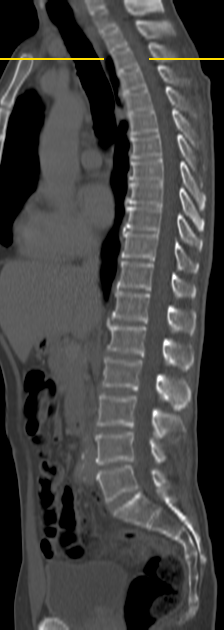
The yellow line on this side view shows where the following axial slice lies.
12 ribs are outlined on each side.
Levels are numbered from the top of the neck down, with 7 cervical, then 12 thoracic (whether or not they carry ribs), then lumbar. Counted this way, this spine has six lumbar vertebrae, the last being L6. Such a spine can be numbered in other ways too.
The slice is at T3.
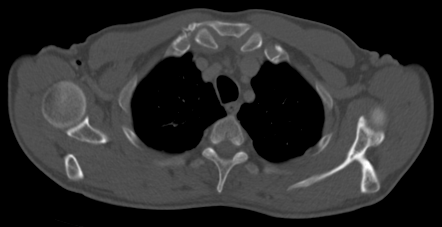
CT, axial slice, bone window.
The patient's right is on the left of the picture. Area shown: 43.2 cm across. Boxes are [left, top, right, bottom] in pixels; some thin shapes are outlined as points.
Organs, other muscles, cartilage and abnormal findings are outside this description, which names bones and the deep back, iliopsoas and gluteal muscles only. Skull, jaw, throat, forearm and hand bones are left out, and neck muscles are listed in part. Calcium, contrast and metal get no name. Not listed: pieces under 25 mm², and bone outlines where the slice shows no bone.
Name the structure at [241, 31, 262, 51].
Left clavicle.
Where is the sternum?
At [203, 21, 251, 37].
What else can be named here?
Left 3rd rib: [317, 135, 330, 152]
Left deep back muscles: [228, 167, 259, 192]
T3 vertebra: [211, 116, 242, 144] and outline 205,148 208,152 215,152 222,159 232,159 234,156 242,158 247,155 244,161 230,168 219,192 219,168 202,154
Right humerus: [41, 81, 86, 129]
Part of T4: [246, 164, 256, 172] and [236, 152, 245, 157] and [191, 161, 201, 164]
Right deep back muscles: [185, 162, 216, 186]
Right scapula: [64, 114, 108, 145] and [63, 154, 83, 180]
Left 2nd rib: [316, 84, 332, 109]
Right 2nd rib: [119, 81, 136, 112]
Right clavicle: [194, 28, 217, 48]
Left humerus: [367, 106, 385, 127]
Left scapula: outline 363,115 384,132 382,141 365,153 378,175 379,188 374,192 360,191 361,174 356,164 308,186 294,187 344,161 356,135 358,119
Right 1st rib: [165, 28, 189, 55]
Left 1st rib: [266, 45, 289, 63]
Right 3rd rib: [123, 127, 138, 146]